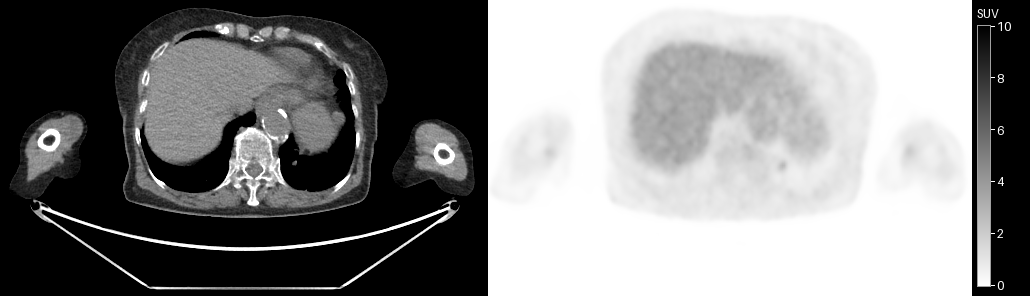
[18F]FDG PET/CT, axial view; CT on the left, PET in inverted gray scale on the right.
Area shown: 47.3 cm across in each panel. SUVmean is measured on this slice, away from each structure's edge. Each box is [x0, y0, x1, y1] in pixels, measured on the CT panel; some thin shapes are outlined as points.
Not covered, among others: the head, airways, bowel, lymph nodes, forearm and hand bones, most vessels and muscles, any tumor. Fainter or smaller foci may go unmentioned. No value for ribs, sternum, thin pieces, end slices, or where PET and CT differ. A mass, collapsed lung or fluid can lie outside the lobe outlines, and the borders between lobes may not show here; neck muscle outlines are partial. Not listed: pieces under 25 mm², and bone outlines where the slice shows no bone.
Lower chest and upper abdomen.
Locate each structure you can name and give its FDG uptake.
Liver, [146, 38, 286, 160], SUVmean about 3.3. Left lower lobe [280, 84, 354, 189]: SUVmean about 0.9, well below the liver. The right lower lobe is at outline 247,114 254,114 254,122 237,127 229,147 225,177 216,186 205,191 183,191 172,188 153,174 141,135 156,158 170,166 192,167 208,160 221,145 226,127, SUVmean about 1.2, well below the liver. Right middle lobe at [184, 32, 205, 37]. The left upper lobe is at [335, 70, 345, 85]. The spleen is at [295, 104, 339, 151], SUVmean about 2.5, below the liver. The stomach is at [287, 94, 294, 97]. Right ventricle: [286, 51, 308, 67]. The aorta is at [261, 107, 289, 140], SUVmean about 2.8, below the liver. The inferior vena cava is at [230, 106, 237, 109]. Left deep back muscles [258, 187, 306, 205]: SUVmean about 1.1. Right deep back muscles, [204, 188, 247, 205], SUVmean about 1.0. Left humerus, [434, 143, 453, 164], SUVmean about 0.6. Right humerus, [38, 129, 59, 151], SUVmean about 0.6. Vertebrae (parts of two levels), [233, 129, 275, 186] and [247, 182, 258, 205], SUVmean about 1.8. Right ribs: [151, 44, 166, 59] and [143, 72, 148, 85] and [140, 101, 146, 111] and [135, 129, 140, 144] and [219, 163, 234, 187] and [149, 171, 164, 187]. Left ribs at [319, 44, 328, 55] and [344, 65, 352, 78] and [349, 83, 354, 94] and [352, 106, 357, 116] and [355, 134, 359, 147] and [274, 160, 283, 182] and [335, 177, 348, 191].